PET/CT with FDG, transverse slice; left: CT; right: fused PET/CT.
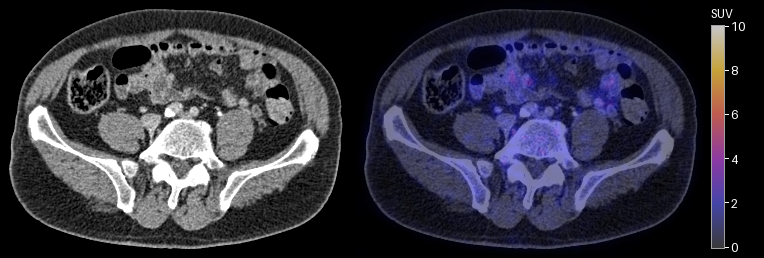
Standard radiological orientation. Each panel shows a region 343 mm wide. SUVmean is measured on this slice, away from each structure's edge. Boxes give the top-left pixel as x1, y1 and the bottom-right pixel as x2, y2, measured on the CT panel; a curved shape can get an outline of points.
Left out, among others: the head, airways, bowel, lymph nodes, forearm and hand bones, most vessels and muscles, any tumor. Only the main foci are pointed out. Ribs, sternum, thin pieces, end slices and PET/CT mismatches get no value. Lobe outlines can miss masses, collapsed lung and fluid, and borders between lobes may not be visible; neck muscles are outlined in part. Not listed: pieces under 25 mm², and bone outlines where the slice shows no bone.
Pelvic level.
| Structure | Location | Uptake |
|---|---|---|
| left common iliac artery | x1=190 y1=106 x2=198 y2=115 | - |
| right common iliac artery | x1=164 y1=103 x2=181 y2=116 | - |
| left iliac vein | x1=179 y1=113 x2=191 y2=119 | - |
| right iliac vein | x1=141 y1=114 x2=160 y2=130 | SUVmean 1.6 |
| left deep back muscles | x1=179 y1=190 x2=215 y2=227 | SUVmean 0.8 |
| right deep back muscles | x1=136 y1=179 x2=168 y2=224 | SUVmean 0.8 |
| right gluteus maximus | x1=90 y1=207 x2=109 y2=212 | - |
| left gluteus medius | x1=235 y1=163 x2=302 y2=204 | SUVmean 0.6 |
| right gluteus medius | x1=36 y1=143 x2=114 y2=199 | SUVmean 0.6 |
| left psoas | x1=216 y1=111 x2=251 y2=156 | SUVmean 0.8 |
| right psoas | x1=99 y1=113 x2=141 y2=149 | SUVmean 0.9 |
| right iliacus | x1=73 y1=143 x2=106 y2=155 | - |
| left ilium | outline 307,128 318,140 317,149 308,161 293,162 246,179 235,191 228,209 221,210 219,194 232,173 268,165 285,156 | SUVmean 1.1 |
| right ilium | outline 38,105 46,108 52,127 67,145 89,156 115,160 121,175 134,191 131,212 118,207 115,185 100,167 43,139 33,138 29,119 33,108 | SUVmean 1.3 |
| sacrum | x1=122 y1=160 x2=137 y2=176 | - |
| vertebra | x1=141 y1=120 x2=221 y2=169 and outline 164,165 169,166 178,180 185,180 197,166 205,184 184,185 178,191 175,206 170,207 172,185 165,179 156,181 | SUVmean 1.9 |